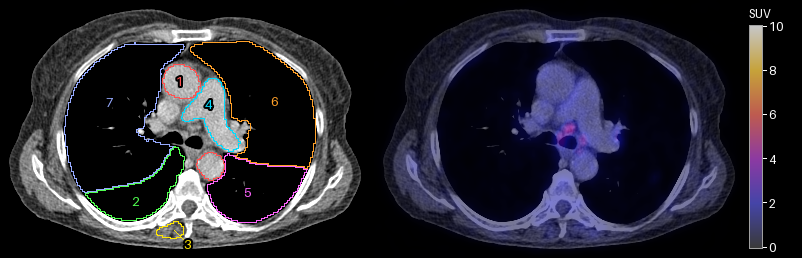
FDG PET/CT, axial view; left: CT; right: fused PET/CT.
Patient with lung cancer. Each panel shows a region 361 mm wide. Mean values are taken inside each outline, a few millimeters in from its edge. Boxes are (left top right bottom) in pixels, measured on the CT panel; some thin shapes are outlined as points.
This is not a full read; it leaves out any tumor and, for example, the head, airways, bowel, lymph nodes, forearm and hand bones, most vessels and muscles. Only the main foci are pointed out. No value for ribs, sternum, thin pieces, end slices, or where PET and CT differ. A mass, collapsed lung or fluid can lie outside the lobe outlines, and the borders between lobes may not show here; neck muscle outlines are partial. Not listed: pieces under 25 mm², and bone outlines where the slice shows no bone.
Thoracic level.
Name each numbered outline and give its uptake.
1: aorta, SUVmean 1.4
2: right lower lobe, SUVmean 0.3
3: right deep back muscles, SUVmean 1.0
4: pulmonary artery, SUVmean 1.4
5: left lower lobe, SUVmean 0.3
6: left upper lobe, SUVmean 0.2
7: right upper lobe, SUVmean 0.3
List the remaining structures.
Left deep back muscles: (193 223 221 238); SUVmean 1.1
Left scapula: (299 169 342 209)
Right scapula: outline 33,156 42,164 42,173 48,185 60,196 70,199 77,206 59,198 38,178 32,165
Sternum: (172 30 209 41)
Vertebrae (parts of two levels): (180 171 202 191) and outline 178,181 182,181 181,193 199,197 201,208 219,225 214,226 199,217 192,217 198,208 193,199 185,199 179,206 184,216 159,225 159,221 175,208 177,194 174,189 and (185 221 191 237)
Right ribs: (74 44 112 80) and (57 132 66 168) and outline 170,193 174,199 173,207 152,228 136,229 114,229 105,225 79,198 79,195 83,196 91,206 110,218 132,223 159,211
Left ribs: (278 55 306 80) and (316 110 323 135) and outline 311,166 313,172 309,185 295,205 277,222 258,231 224,229 203,206 207,196 213,208 227,220 244,226 267,226 288,208
A focus of increased uptake lies in the chest, near the midline, next to the pulmonary artery, at (183 123 201 144); peak SUV 4.2 in this picture. A focus of increased uptake lies in the chest, left of the midline, next to the pulmonary artery, at (205 137 210 145); peak SUV 3.2 in this picture.